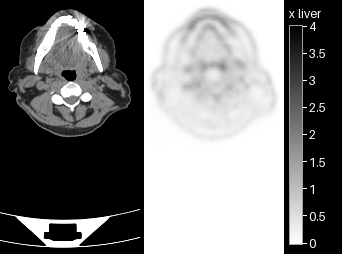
[18F]FDG PET/CT, transverse slice; CT on the left, PET in inverted gray scale on the right.
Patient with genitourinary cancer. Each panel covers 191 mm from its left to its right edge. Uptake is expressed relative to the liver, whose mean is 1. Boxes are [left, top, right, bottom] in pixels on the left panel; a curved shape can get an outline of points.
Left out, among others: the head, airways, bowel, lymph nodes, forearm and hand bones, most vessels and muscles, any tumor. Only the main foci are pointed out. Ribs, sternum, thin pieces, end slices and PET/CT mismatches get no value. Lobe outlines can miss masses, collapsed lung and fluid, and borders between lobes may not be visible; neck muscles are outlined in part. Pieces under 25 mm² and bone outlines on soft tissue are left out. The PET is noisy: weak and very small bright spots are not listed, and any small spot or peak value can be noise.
Level of the middle cervical spine.
On this slice:
Cervical vertebrae (parts of two levels): [62, 82, 79, 95] and [61, 89, 67, 96] and [76, 89, 90, 99] and [51, 94, 79, 111] and [82, 98, 89, 101] and [55, 100, 61, 104]; about 0.7 x liver